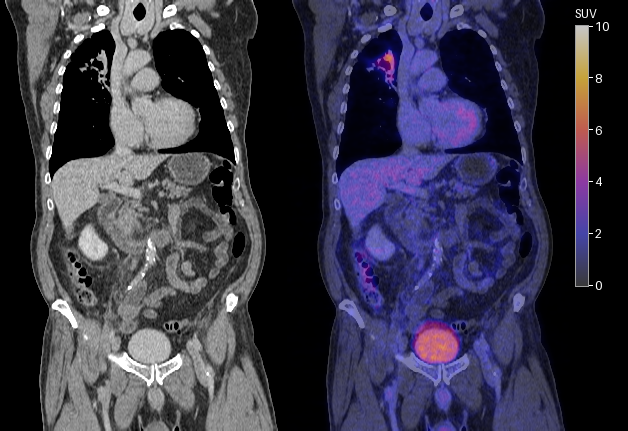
18F-FDG PET/CT, coronal slice; left: CT; right: fused PET/CT.
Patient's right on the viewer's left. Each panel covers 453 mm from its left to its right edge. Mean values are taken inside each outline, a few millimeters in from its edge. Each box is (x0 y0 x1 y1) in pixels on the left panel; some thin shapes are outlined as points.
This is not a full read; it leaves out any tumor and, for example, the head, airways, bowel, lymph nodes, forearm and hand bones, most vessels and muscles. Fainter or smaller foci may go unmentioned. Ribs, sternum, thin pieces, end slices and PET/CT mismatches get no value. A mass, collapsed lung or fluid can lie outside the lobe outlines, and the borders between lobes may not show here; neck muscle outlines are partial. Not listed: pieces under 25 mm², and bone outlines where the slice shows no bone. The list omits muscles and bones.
The plane lies in the middle of the trunk.
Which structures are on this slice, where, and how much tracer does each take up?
The urinary bladder is at (133 332 170 361), peak SUV 6.7 in this picture. Gallbladder: (99 195 106 201). Right kidney at (78 223 107 259). Liver (51 154 168 231): SUVmean about 2.4. Left lower lobe outline 214,111 223,112 223,121 231,142 234,162 226,156 212,151 159,153 159,150 180,148 194,141 200,130 201,116 207,112: SUVmean about 0.3. The right lower lobe is at (49 101 113 177), SUVmean about 0.3. The right middle lobe is at (61 90 110 119), SUVmean about 0.6. Left upper lobe (153 30 222 115): SUVmean about 0.5. Right upper lobe, (61 32 114 100), SUVmean about 0.7. The pancreas is at (118 201 141 229) and (162 180 190 198), SUVmean about 1.6. Stomach, (168 154 211 185), SUVmean about 0.9. The left thyroid lobe is at (136 2 153 33), SUVmean about 1.4. The right thyroid lobe is at (121 0 135 31), SUVmean about 1.4. The myocardium is at outline 160,96 180,97 189,103 194,111 194,134 178,147 160,149 159,147 148,145 146,141 145,126 147,126 150,136 155,141 160,142 180,141 190,128 189,114 180,104 176,102 154,104 155,99, SUVmean about 1.8. Right atrium, (109 103 142 145), SUVmean about 2.0. Left ventricle, (143 103 189 141), SUVmean about 2.5. The aorta is at (123 51 150 74) and (145 236 155 263) and (132 97 147 113), SUVmean about 2.0. Left external iliac or femoral artery: (193 335 201 349). Left femoral artery: (207 365 212 376). Right iliac artery: outline 145,264 148,265 143,276 134,286 127,289 132,279. Right external iliac artery: (109 330 114 340). The left external iliac or femoral vein is at (186 339 205 374), SUVmean about 1.7. The right external iliac or femoral vein is at (112 335 119 351), SUVmean about 1.4. The inferior vena cava is at (114 139 131 156) and (130 257 137 267), SUVmean about 1.3. The portal and splenic vein is at (99 182 140 198) and (158 191 164 196), SUVmean about 2.3. Pulmonary artery (130 67 157 91): SUVmean about 1.8.
Increased uptake in or close to the urinary bladder lies at (127 322 170 361); peak SUV 6.7 in this picture.
Focal uptake in the chest, right of the midline, at (89 52 108 80): peak SUV 6.9 in this picture.